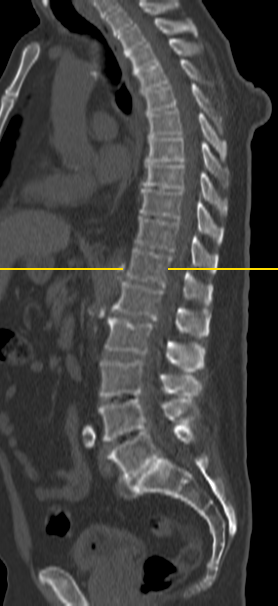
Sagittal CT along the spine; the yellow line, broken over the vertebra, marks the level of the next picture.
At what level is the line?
The slice is at T12.
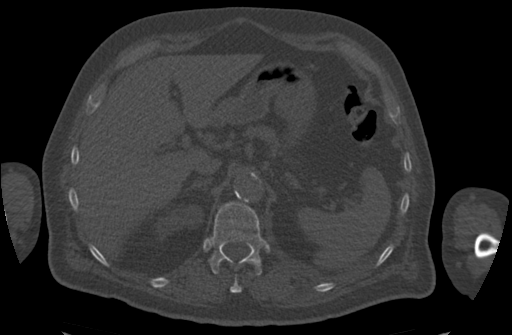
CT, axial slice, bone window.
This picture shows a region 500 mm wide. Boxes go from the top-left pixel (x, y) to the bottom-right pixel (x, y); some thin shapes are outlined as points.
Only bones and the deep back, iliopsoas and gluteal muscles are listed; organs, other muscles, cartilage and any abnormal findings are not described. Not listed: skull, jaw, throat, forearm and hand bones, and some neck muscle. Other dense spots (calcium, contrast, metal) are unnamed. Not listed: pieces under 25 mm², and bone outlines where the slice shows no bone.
[{"structure": "part of T11", "location": "(231, 281) to (240, 292)"}, {"structure": "T12", "location": "(208, 201) to (263, 274)"}, {"structure": "left rib 7", "location": "(391, 108) to (399, 120)"}, {"structure": "left rib 8", "location": "(404, 152) to (410, 170)"}, {"structure": "left rib 9", "location": "(400, 193) to (408, 212)"}, {"structure": "left rib 10", "location": "(377, 244) to (393, 263)"}, {"structure": "left rib 11", "location": "(316, 283) to (334, 290)"}, {"structure": "right rib 7", "location": "(87, 97) to (97, 111)"}, {"structure": "right rib 8", "location": "(72, 145) to (78, 163)"}, {"structure": "right rib 9", "location": "(69, 187) to (77, 208)"}, {"structure": "right rib 10", "location": "(89, 244) to (107, 265)"}, {"structure": "right rib 11", "location": "(149, 278) to (166, 286)"}, {"structure": "right rib 12", "location": "(204, 239) to (210, 249)"}, {"structure": "left humerus", "location": "(474, 232) to (499, 258)"}, {"structure": "left paraspinal muscles", "location": "(244, 270) to (303, 303)"}, {"structure": "right paraspinal muscles", "location": "(172, 267) to (228, 300)"}]